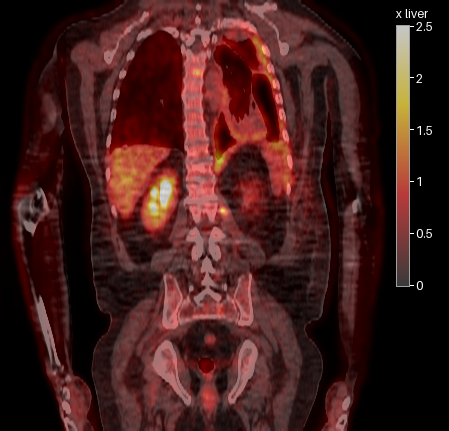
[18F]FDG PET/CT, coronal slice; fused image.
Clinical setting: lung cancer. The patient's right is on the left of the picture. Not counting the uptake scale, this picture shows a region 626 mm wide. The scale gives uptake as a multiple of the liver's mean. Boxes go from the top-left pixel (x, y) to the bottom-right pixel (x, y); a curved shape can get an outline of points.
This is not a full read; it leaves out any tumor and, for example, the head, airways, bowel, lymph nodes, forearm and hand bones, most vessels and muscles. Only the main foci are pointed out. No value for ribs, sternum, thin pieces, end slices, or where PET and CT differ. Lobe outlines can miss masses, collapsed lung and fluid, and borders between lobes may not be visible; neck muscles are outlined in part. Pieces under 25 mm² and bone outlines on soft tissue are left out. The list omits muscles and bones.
The plane lies in the back part of the trunk.
Outlined structures:
- Left kidney: (241, 187) to (256, 208)
- Right kidney: (140, 172) to (176, 230); mean uptake 2.2 times the liver's
- Liver: (109, 144) to (168, 218); here 1.1 times the whole liver's mean
- Left lower lobe: outline (222, 44) (233, 50) (248, 66) (251, 74) (256, 75) (261, 86) (270, 91) (279, 131) (278, 140) (269, 140) (269, 137) (266, 136) (267, 128) (262, 112) (258, 108) (258, 103) (254, 99) (251, 86) (248, 115) (246, 115) (245, 111) (243, 118) (240, 118) (239, 121) (236, 121) (235, 116) (231, 115) (229, 103) (232, 97) (229, 96) (228, 87) (222, 80) (222, 66) (219, 61) (216, 61) (214, 55) (216, 47) (221, 47) and (216, 116) to (230, 136) and (216, 144) to (223, 155) and (252, 103) to (254, 108) and (232, 137) to (234, 143); mean uptake 0.4 times the liver's away from the focus
- Right lower lobe: (110, 66) to (183, 149); mean uptake 0.4 times the liver's
- Left upper lobe: (222, 37) to (258, 71) and (257, 75) to (270, 90)
- Right upper lobe: (125, 31) to (181, 83); mean uptake 0.5 times the liver's
- Spleen: (260, 144) to (285, 196); mean uptake 0.8 times the liver's
- Aorta: (205, 69) to (221, 111); mean uptake 0.6 times the liver's
On PET there is increased uptake at (151, 187) to (156, 199), (151, 203) to (156, 214) and (160, 181) to (171, 205), in or next to the right kidney (highest among them: peak above 2.5 times the liver's mean, the top of the scale).
A focus of increased uptake lies in the left lower lobe, at (216, 153) to (218, 155); peak uptake 1.6 times the liver's mean. A focus of increased uptake lies in the chest, left of the midline, next to a left rib, at (259, 47) to (263, 55); peak uptake 1.5 times the liver's mean. A focus of increased uptake lies in the chest, left of the midline, next to the left upper lobe, at (254, 37) to (257, 43); peak uptake 1.4 times the liver's mean.